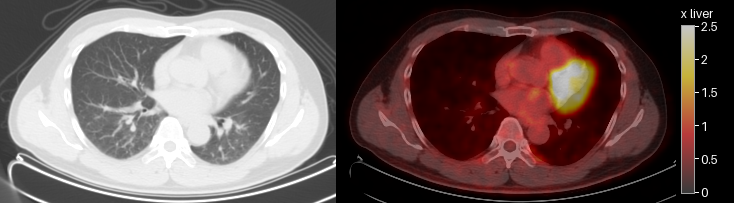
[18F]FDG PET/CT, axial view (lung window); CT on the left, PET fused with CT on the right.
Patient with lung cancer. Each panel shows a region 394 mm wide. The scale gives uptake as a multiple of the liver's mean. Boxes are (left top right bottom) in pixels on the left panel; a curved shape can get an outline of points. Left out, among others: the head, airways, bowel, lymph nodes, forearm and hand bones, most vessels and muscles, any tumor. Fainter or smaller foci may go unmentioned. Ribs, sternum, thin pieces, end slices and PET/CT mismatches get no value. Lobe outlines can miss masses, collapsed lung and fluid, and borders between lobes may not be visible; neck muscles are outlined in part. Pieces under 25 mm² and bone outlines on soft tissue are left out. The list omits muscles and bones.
Thoracic level.
Left lower lobe, (191 109 271 165), mean uptake 0.4 times the liver's. The right lower lobe is at (72 87 167 159), mean uptake 0.3 times the liver's. Right middle lobe, (71 37 159 100), mean uptake 0.3 times the liver's. The left upper lobe is at (221 32 280 113), mean uptake 0.2 times the liver's. Right upper lobe at (103 32 184 54). Myocardium, (213 67 241 94), peak above 2.5 times the liver's mean, the top of the scale. The left atrium is at (162 88 208 115), mean uptake 0.8 times the liver's. The right atrium is at (154 55 171 81). Right ventricle (193 43 233 73): mean uptake 0.8 times the liver's. Aorta, (169 59 198 82) and (187 123 209 144), mean uptake 0.7 times the liver's.